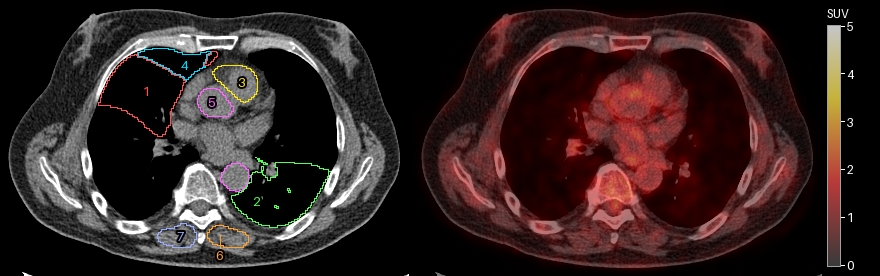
[18F]FDG PET/CT, axial view; left: CT; right: fused PET/CT.
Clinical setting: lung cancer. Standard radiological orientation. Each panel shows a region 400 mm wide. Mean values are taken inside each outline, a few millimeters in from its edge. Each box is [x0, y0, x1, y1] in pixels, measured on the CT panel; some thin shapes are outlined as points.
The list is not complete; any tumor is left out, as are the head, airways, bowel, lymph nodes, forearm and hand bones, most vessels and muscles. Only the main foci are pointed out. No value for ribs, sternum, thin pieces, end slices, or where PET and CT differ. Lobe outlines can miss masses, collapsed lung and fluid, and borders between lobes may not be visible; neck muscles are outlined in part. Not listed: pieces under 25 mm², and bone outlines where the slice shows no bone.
The slice passes through the chest.
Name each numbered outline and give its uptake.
1: right middle lobe, SUVmean about 0.5
2: left lower lobe, SUVmean about 0.5
3: right ventricle, SUVmean about 1.1
4: right upper lobe
5: aorta, SUVmean about 1.4
6: left deep back muscles, SUVmean about 0.7
7: right deep back muscles, SUVmean about 0.8
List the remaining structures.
Right lower lobe: [87, 106, 197, 219]; SUVmean about 0.4
Left upper lobe: [249, 49, 336, 170]; SUVmean about 0.4
Left atrium: [198, 125, 240, 151]; SUVmean about 1.5
Right atrium: [180, 78, 199, 105]; SUVmean about 1.3
Left scapula: outline 369,157 372,161 363,178 344,200 332,205 355,181 363,162
Right scapula: outline 41,158 44,158 49,169 57,177 62,191 75,200 79,206 67,201 47,179 40,166
Sternum: [196, 35, 238, 49]
Vertebrae (parts of two levels): [181, 165, 219, 204] and [180, 212, 220, 228] and [198, 232, 203, 242]; SUVmean about 1.8
Right ribs: outline 138,40 142,48 130,53 114,66 97,99 98,88 107,68 and [81, 151, 91, 177] and [92, 192, 106, 216] and [171, 197, 183, 215] and [118, 222, 150, 233]
Left ribs: [289, 43, 317, 71] and [337, 117, 343, 150] and [324, 168, 337, 194] and [220, 197, 229, 215] and outline 306,214 313,215 313,218 302,230 290,238 275,238 282,234 287,226